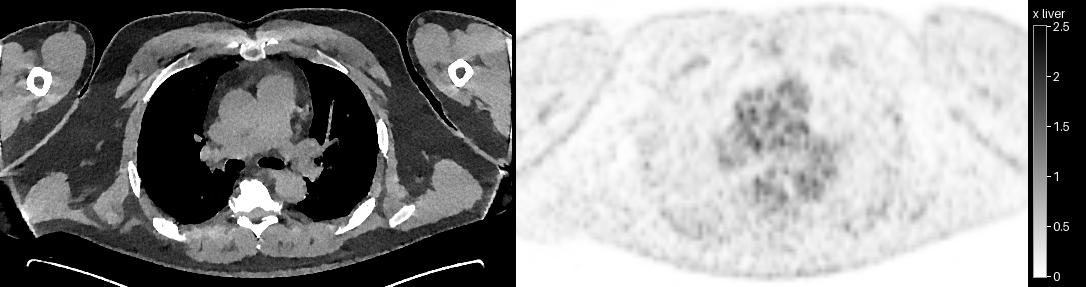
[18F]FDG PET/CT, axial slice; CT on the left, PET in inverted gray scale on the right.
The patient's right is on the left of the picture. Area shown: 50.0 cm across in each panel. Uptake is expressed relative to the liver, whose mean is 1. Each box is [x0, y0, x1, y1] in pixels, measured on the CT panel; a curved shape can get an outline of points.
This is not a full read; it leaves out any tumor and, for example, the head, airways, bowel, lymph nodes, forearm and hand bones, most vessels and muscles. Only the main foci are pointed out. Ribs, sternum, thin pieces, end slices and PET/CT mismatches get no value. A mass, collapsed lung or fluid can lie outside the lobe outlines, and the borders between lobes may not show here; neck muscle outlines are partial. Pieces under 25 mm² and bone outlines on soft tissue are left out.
The slice passes through the chest.
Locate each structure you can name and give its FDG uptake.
| Structure | Location | Uptake |
|---|---|---|
| left lower lobe | [296, 179, 364, 220] | mean uptake 0.3 times the liver's |
| right lower lobe | [141, 171, 238, 224] | mean uptake 0.3 times the liver's |
| left upper lobe | [298, 58, 378, 195] | mean uptake 0.2 times the liver's |
| right upper lobe | [136, 59, 237, 178] | mean uptake 0.2 times the liver's |
| aorta | [219, 92, 257, 129] and [276, 171, 306, 201] | mean uptake 0.9 times the liver's |
| pulmonary artery | outline 272,76 285,76 293,82 288,136 307,154 314,166 313,175 298,172 276,147 242,156 215,155 236,145 257,125 261,115 258,89 264,79 | mean uptake 0.9 times the liver's |
| left deep back muscles | [263, 225, 305, 249] | mean uptake 0.3 times the liver's |
| right deep back muscles | [206, 226, 254, 253] | mean uptake 0.3 times the liver's |
| left humerus | [448, 58, 473, 86] | mean uptake 0.2 times the liver's |
| right humerus | [26, 65, 51, 95] | mean uptake 0.2 times the liver's |
| left scapula | [390, 205, 413, 226] | - |
| sternum | [240, 39, 266, 59] | - |
| vertebrae (parts of two levels) | [235, 181, 275, 212] and [238, 217, 277, 236] and [239, 217, 248, 220] | mean uptake 0.8 times the liver's |
| right ribs | outline 188,54 187,58 177,64 191,65 167,76 146,98 152,83 161,71 and [129, 160, 139, 195] and [154, 219, 190, 239] | - |
| left ribs | [324, 57, 347, 73] and [377, 119, 387, 156] and outline 372,197 374,205 370,213 351,229 337,233 351,222 355,211 | - |